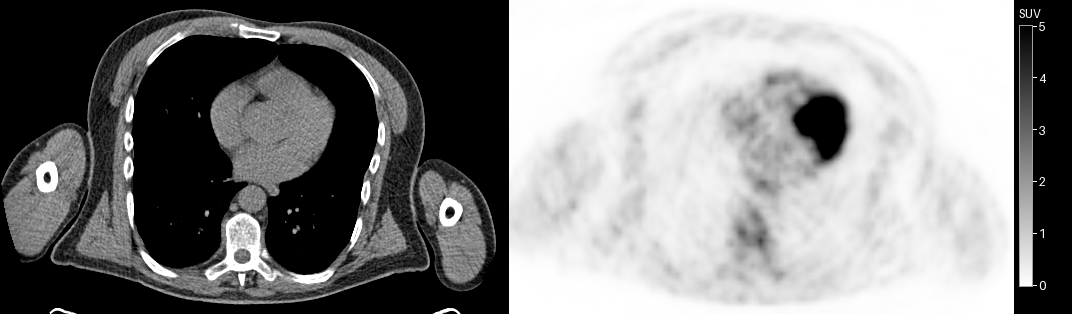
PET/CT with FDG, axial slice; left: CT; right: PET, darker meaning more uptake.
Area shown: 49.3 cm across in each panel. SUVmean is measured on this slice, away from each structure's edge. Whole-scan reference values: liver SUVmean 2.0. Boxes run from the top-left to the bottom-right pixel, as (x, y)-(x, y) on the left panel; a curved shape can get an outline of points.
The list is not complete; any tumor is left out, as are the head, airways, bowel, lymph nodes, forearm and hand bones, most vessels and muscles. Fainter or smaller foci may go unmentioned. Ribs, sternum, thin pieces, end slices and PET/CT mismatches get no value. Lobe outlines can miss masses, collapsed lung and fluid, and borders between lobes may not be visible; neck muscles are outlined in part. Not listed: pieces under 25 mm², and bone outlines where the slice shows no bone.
The slice passes through the chest.
[{"structure": "left lower lobe", "location": "(266, 179)-(360, 274)", "uptake": "SUVmean about 0.5, well below the liver"}, {"structure": "right lower lobe", "location": "(134, 141)-(245, 267)", "uptake": "SUVmean about 0.4, well below the liver"}, {"structure": "right middle lobe", "location": "(134, 48)-(263, 163)", "uptake": "SUVmean about 0.4, well below the liver"}, {"structure": "left upper lobe", "location": "(280, 45)-(377, 186)", "uptake": "SUVmean about 0.4, well below the liver"}, {"structure": "right upper lobe", "location": "(167, 36)-(277, 63)", "uptake": "SUVmean about 0.2, well below the liver"}, {"structure": "myocardium", "location": "(284, 95)-(337, 163)", "uptake": "over SUV 5, where the scale ends"}, {"structure": "left atrium", "location": "(235, 139)-(303, 181)", "uptake": "SUVmean about 1.5, below the liver"}, {"structure": "right atrium", "location": "(209, 85)-(245, 150)", "uptake": "SUVmean about 1.5, below the liver"}, {"structure": "left ventricle", "location": "(278, 115)-(319, 155)"}, {"structure": "right ventricle", "location": "(254, 65)-(313, 112)", "uptake": "SUVmean about 1.9, similar to the liver"}, {"structure": "aorta", "location": "(243, 107)-(276, 138) and (238, 185)-(265, 210)", "uptake": "SUVmean about 1.3, below the liver"}, {"structure": "left deep back muscles", "location": "(248, 273)-(287, 292)", "uptake": "SUVmean about 0.7"}, {"structure": "right deep back muscles", "location": "(194, 273)-(236, 289)", "uptake": "SUVmean about 0.9"}, {"structure": "left humerus", "location": "(439, 198)-(461, 226)", "uptake": "SUVmean about 0.4"}, {"structure": "right humerus", "location": "(36, 161)-(57, 192)", "uptake": "SUVmean about 0.6"}, {"structure": "sternum", "location": "(240, 26)-(279, 40)"}, {"structure": "vertebrae (parts of two levels)", "location": "(206, 215)-(274, 280) and (238, 273)-(243, 284)", "uptake": "SUVmean about 2.3"}, {"structure": "right ribs", "location": "(147, 34)-(179, 64) and (126, 98)-(133, 121) and (124, 133)-(133, 150) and (124, 158)-(133, 178) and (127, 193)-(133, 227) and (143, 253)-(176, 277)"}, {"structure": "left ribs", "location": "(352, 59)-(379, 95) and (378, 124)-(384, 144) and (369, 156)-(379, 172) and (361, 182)-(368, 203) and (349, 219)-(360, 249) and (261, 250)-(267, 258) and (291, 270)-(331, 283)"}]